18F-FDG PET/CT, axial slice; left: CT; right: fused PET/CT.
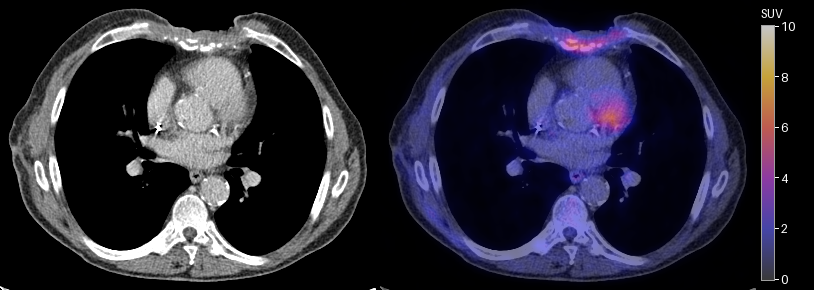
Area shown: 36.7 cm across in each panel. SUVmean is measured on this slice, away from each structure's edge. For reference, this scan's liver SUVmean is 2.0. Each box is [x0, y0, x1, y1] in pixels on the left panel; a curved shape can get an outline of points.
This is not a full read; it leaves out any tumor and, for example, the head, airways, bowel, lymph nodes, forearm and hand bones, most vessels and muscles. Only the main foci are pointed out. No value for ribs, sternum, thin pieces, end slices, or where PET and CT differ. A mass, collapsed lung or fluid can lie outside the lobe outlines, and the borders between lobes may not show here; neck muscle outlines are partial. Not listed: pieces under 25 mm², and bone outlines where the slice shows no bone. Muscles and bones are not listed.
The slice passes through the chest.
[{"structure": "left lower lobe", "location": "[215, 165, 322, 253]", "uptake": "SUVmean 0.3, well below the liver"}, {"structure": "right lower lobe", "location": "[59, 160, 189, 249]", "uptake": "SUVmean 0.3, well below the liver"}, {"structure": "right middle lobe", "location": "[55, 42, 172, 165]", "uptake": "SUVmean 0.4, well below the liver"}, {"structure": "left upper lobe", "location": "[232, 45, 325, 172]", "uptake": "SUVmean 0.4, well below the liver"}, {"structure": "right upper lobe", "location": "[129, 40, 146, 41]"}, {"structure": "myocardium", "location": "[216, 88, 257, 127]", "uptake": "SUVmean 4.2, well above the liver"}, {"structure": "left atrium", "location": "[166, 128, 222, 164]", "uptake": "SUVmean 1.6, below the liver"}, {"structure": "right atrium", "location": "[146, 76, 174, 124]", "uptake": "SUVmean 1.3, below the liver"}, {"structure": "right ventricle", "location": "[181, 57, 242, 105]", "uptake": "SUVmean 1.5, below the liver"}, {"structure": "aorta", "location": "[173, 96, 209, 124] and [201, 176, 229, 204]", "uptake": "SUVmean 1.5, below the liver"}, {"structure": "pulmonary artery", "location": "[247, 173, 260, 185]"}]
An area of increased uptake lies in the chest, left of the midline, covering [180, 30, 244, 51]; peak SUV 5.5 in this picture.